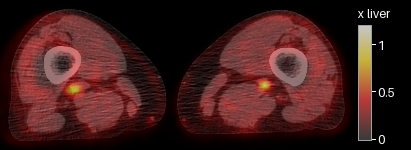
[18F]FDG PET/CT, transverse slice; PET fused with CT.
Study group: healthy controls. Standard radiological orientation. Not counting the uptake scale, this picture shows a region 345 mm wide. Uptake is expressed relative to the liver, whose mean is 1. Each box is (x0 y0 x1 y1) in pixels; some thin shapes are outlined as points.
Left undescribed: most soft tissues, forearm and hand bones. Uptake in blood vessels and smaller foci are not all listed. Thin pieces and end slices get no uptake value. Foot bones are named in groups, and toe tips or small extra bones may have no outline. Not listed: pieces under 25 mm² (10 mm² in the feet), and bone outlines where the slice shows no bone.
The slice passes through the thighs.
The left femur is at (269 48 307 86), about 0.1 x liver. The right femur is at (44 46 80 83), about 0.1 x liver.